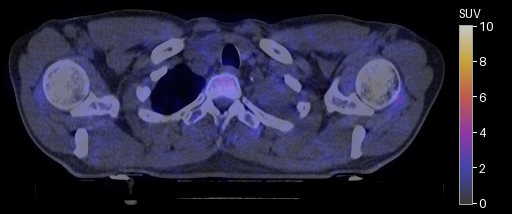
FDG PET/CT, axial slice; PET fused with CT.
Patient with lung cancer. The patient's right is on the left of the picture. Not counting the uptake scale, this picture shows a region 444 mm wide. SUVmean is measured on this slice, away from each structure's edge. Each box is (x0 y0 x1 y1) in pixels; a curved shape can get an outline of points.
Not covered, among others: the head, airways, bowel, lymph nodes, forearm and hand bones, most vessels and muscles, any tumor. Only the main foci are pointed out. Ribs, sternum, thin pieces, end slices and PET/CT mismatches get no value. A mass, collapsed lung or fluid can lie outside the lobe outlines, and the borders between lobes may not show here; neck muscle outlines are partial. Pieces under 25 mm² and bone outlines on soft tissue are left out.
Lower neck and top of the chest.
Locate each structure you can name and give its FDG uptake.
Right upper lobe, (151 66 203 111), SUVmean 0.5. Left thyroid lobe at (235 36 250 59). The right thyroid lobe is at (213 35 234 56). Left deep back muscles (225 122 258 150): SUVmean 1.2. Right deep back muscles, (182 119 215 148), SUVmean 1.0. The left clavicle is at (259 39 292 67), SUVmean 0.9. Right clavicle (151 39 183 63): SUVmean 0.7. Left humerus (355 59 400 109): SUVmean 0.6. Right humerus (43 59 90 110): SUVmean 0.7. Left scapula (325 79 375 119) and (351 123 364 157): SUVmean 0.9. Right scapula, (69 92 118 117) and (74 127 87 156), SUVmean 1.1. Vertebrae (parts of two levels) (205 73 241 97) and outline 206,99 210,99 213,107 218,112 205,110 204,115 198,120 186,124 185,119 190,111 201,107 and (229 101 258 127) and (211 110 238 130): SUVmean 2.2. Right ribs at (151 68 166 79) and (138 88 149 101) and outline 202,93 202,102 191,108 183,118 155,122 147,121 139,115 139,111 143,109 157,112 162,116 171,116 192,103. Left ribs at (285 76 300 90) and outline 242,97 265,114 289,123 291,127 284,130 259,121 243,103 and (298 103 309 116).